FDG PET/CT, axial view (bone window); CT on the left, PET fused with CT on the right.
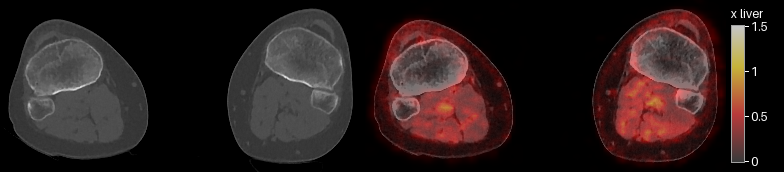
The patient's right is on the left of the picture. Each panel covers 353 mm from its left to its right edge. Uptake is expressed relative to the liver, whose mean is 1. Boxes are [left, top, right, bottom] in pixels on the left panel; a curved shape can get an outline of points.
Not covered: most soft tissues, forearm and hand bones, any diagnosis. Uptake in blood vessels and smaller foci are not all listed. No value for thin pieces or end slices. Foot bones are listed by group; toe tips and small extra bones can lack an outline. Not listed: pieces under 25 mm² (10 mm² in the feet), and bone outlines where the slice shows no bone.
At or near the knees.
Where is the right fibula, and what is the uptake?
At [27, 95, 55, 120]; mean uptake 0.1 times the liver's.
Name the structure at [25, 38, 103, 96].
Right tibia, mean uptake 0.1 times the liver's.
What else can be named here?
Left fibula: [311, 91, 339, 113]; mean uptake 0.1 times the liver's
Left tibia: [266, 28, 342, 90]; mean uptake 0.1 times the liver's